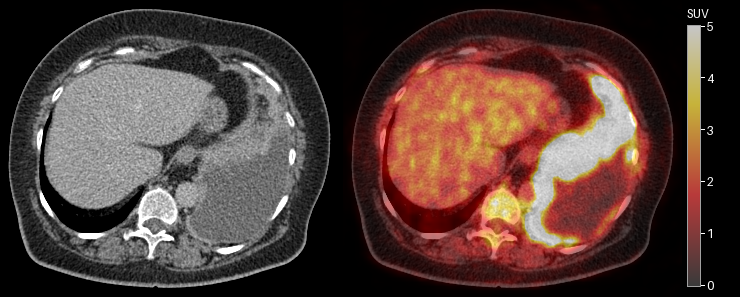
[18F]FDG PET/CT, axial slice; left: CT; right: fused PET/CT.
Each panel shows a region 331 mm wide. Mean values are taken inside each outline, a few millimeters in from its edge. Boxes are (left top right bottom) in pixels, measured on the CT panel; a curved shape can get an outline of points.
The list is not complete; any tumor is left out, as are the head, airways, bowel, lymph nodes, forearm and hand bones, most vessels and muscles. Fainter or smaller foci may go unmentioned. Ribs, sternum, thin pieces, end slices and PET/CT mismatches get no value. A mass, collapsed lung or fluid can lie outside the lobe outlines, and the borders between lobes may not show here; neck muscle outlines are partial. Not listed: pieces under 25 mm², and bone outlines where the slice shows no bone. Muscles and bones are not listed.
Level of the lung bases and upper abdomen.
[{"structure": "liver", "location": "(48 64 213 206)", "uptake": "mean SUV 2.4"}, {"structure": "lower lobe of the right lung", "location": "outline 42,161 51,188 71,206 115,212 137,193 138,198 121,222 110,228 95,232 77,231 60,220 49,206 40,183", "uptake": "mean SUV 1.0"}, {"structure": "stomach with its contents", "location": "(199 96 225 132)", "uptake": "mean SUV 1.6; in or next to it: peak above the display maximum of SUV 5"}, {"structure": "aorta", "location": "(176 183 198 202)"}, {"structure": "IVC", "location": "(134 158 155 178)", "uptake": "mean SUV 2.0"}]
Increased uptake in the lower chest or upper abdomen, left of the midline covers (181 76 292 245) (peak above the display maximum of SUV 5). Focal uptake in the lower chest or upper abdomen, left of the midline, next to a left rib, at (283 147 291 160): peak above the display maximum of SUV 5. A focus of increased uptake lies in the lower chest or upper abdomen, left of the midline, next to a left rib, at (220 238 232 244); peak above the display maximum of SUV 5.